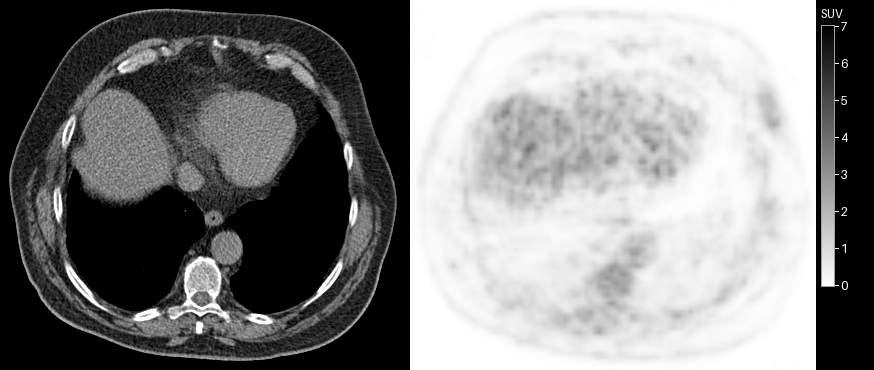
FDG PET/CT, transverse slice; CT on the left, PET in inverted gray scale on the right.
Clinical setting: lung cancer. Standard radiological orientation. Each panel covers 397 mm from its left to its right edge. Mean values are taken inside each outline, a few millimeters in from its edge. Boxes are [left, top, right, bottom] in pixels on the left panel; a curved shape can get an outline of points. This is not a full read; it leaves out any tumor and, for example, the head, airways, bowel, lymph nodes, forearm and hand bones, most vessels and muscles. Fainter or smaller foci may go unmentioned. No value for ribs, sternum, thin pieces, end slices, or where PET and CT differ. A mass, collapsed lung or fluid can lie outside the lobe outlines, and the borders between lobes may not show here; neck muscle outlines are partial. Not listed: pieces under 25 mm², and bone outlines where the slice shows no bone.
Lower chest and upper abdomen.
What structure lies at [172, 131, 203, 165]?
Right atrium.
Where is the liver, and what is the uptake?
At [74, 89, 171, 198]; mean SUV 2.2.
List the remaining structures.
Lower lobe of the left lung: [226, 174, 348, 313]; mean SUV 0.4
Right ventricle: [187, 91, 274, 153]; mean SUV 1.5
Lower lobe of the right lung: [67, 172, 203, 308]; mean SUV 0.5
Left ribs: [344, 143, 351, 168] and [349, 200, 356, 225] and [303, 262, 340, 307] and [246, 314, 271, 322]
Heart muscle: [218, 103, 296, 187]; mean SUV 1.5
Vertebrae (parts of two levels): [169, 257, 230, 321] and [197, 322, 202, 332]; mean SUV 2.3
IVC: [177, 163, 203, 191]
Left ventricle: [232, 112, 288, 173]; mean SUV 1.6
Upper lobe of the left lung: [283, 106, 345, 184]; mean SUV 0.2
Right ribs: [63, 119, 74, 147] and [55, 189, 62, 222] and outline 66,263 73,269 77,278 85,285 97,304 106,310 98,307 80,292 80,289 72,282 67,273 and [135, 308, 159, 319]
Right paraspinal muscles: [143, 316, 194, 336]; mean SUV 1.3
Left paraspinal muscles: [206, 317, 259, 338]; mean SUV 0.8
Aorta: [211, 231, 242, 264]; mean SUV 1.7